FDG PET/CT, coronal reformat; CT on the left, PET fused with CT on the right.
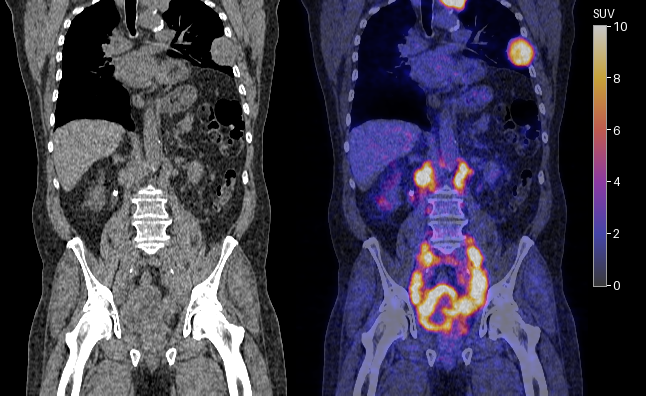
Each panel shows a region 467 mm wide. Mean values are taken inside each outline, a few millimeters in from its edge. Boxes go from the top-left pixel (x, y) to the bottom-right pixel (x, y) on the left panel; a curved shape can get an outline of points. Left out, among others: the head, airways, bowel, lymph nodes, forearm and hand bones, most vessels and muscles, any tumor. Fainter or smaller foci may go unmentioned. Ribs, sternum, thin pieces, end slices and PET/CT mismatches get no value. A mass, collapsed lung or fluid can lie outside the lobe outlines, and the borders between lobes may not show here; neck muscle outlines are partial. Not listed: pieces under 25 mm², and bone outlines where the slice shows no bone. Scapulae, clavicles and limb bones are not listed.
The plane lies in the middle of the trunk.
The left adrenal gland is at (176, 135) to (181, 145) and (170, 141) to (172, 144). Right adrenal gland at (121, 139) to (123, 145). Left kidney, (187, 160) to (203, 183), SUVmean 1.9. Right kidney: (88, 175) to (102, 207). Liver (54, 118) to (123, 189): SUVmean 2.1. Left lower lobe: (223, 69) to (232, 76). Right lower lobe (54, 53) to (132, 128): SUVmean 0.4. Right middle lobe: outline (98, 51) (102, 51) (103, 57) (109, 64) (109, 67) (105, 67) (103, 65) (103, 62) (91, 53) (97, 53). Left upper lobe, (162, 0) to (230, 70), SUVmean 0.6. The right upper lobe is at (63, 0) to (118, 53), SUVmean 0.6. The pancreas is at (180, 114) to (193, 132), SUVmean 1.5. Stomach, (161, 86) to (196, 112), SUVmean 1.8. Myocardium: (166, 66) to (176, 80). Left atrium (119, 51) to (163, 85): SUVmean 1.9. Aorta (143, 105) to (158, 168) and (140, 11) to (161, 29): SUVmean 1.9 away from the focus. Left iliac or femoral vein: (159, 244) to (187, 281). Right iliac or femoral vein at (117, 244) to (136, 286). Inferior vena cava at (127, 167) to (133, 174). The portal and splenic vein is at (173, 128) to (179, 134). The pulmonary artery is at (107, 41) to (130, 53) and (156, 30) to (173, 42), SUVmean 1.7. The left gluteus medius is at (227, 248) to (254, 314), SUVmean 1.4. The right gluteus medius is at (48, 250) to (76, 327), SUVmean 1.2. Left gluteus minimus (217, 268) to (237, 318): SUVmean 1.0. The right gluteus minimus is at outline (77, 265) (79, 265) (85, 276) (87, 292) (83, 307) (68, 322) (80, 294), SUVmean 1.1. Left iliopsoas, (169, 195) to (221, 282), SUVmean 0.9. Right iliopsoas, (84, 199) to (130, 284), SUVmean 1.1. Left hip bone, outline (226, 236) (232, 236) (237, 243) (227, 257) (218, 278) (216, 299) (220, 302) (221, 309) (218, 312) (205, 311) (196, 318) (191, 318) (190, 333) (184, 337) (184, 319) (191, 301) (191, 293) (194, 287) (204, 282) (217, 266) and (166, 347) to (176, 365) and (193, 332) to (198, 339), SUVmean 1.0. The right hip bone is at outline (75, 236) (80, 240) (86, 266) (97, 281) (111, 293) (111, 301) (118, 319) (119, 337) (115, 335) (114, 325) (111, 322) (110, 324) (107, 318) (94, 312) (90, 314) (82, 309) (88, 297) (84, 272) (74, 251) (70, 247) (65, 247) (68, 240) and (130, 349) to (139, 365), SUVmean 1.0. The vertebrae (parts of four levels) are at (140, 186) to (159, 192) and (132, 199) to (167, 217) and (132, 221) to (169, 239) and (139, 244) to (162, 250), SUVmean 2.2. Right ribs at (92, 0) to (97, 3) and (72, 8) to (81, 14) and (64, 21) to (69, 27) and (59, 36) to (63, 44) and (56, 53) to (61, 61) and (56, 69) to (61, 80) and (53, 90) to (57, 100) and (51, 113) to (53, 123) and (48, 141) to (52, 151) and (54, 178) to (57, 187). The left ribs are at (205, 0) to (213, 7) and (219, 13) to (224, 20) and (225, 28) to (229, 37) and (233, 66) to (238, 76) and (239, 84) to (245, 95) and (243, 103) to (248, 113) and (246, 131) to (250, 142) and (241, 171) to (246, 183).
Increased uptake in or close to the right kidney lies at (81, 197) to (88, 204); peak SUV 5.1 in this picture.
Focal uptake in the chest, left of the midline, next to the left upper lobe and the aorta, at (142, 0) to (171, 10): peak above SUV 10, the top of the scale. Focal uptake in the chest, left of the midline, next to the left upper lobe, at (211, 38) to (239, 67): peak above SUV 10, the top of the scale. A focus of increased uptake lies at the edge of the aorta, at (143, 158) to (149, 166); peak SUV 5.2 in this picture.
There is increased uptake outside the named organs at (114, 195) to (118, 200) (peak SUV 5.0 in this picture). Uptake is also increased at (112, 235) to (191, 335), (117, 160) to (141, 194), (155, 158) to (176, 194) and (130, 208) to (134, 211) (brightest of these: peak above SUV 10, the top of the scale).